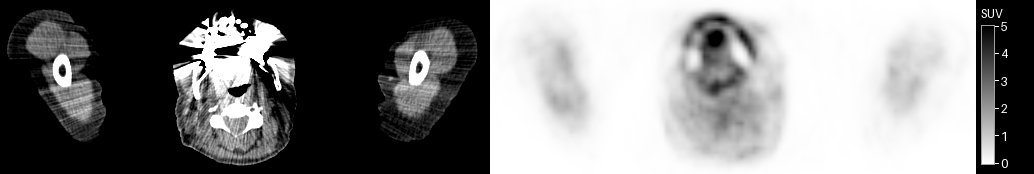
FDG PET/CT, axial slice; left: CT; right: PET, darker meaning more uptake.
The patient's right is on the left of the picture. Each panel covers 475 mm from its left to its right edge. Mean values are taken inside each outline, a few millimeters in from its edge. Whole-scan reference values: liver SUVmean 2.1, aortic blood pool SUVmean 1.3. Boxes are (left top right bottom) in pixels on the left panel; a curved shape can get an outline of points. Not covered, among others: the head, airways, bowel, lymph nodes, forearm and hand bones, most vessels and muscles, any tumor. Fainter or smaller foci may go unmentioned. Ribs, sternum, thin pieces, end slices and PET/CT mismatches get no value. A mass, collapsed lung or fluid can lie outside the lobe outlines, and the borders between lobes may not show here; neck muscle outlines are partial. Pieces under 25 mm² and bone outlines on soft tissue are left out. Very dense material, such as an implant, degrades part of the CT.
Level of the middle cervical spine.
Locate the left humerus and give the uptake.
At (409 50 428 85); SUVmean 0.8.
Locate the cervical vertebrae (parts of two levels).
At (213 103 262 132) and (209 106 217 111) and (210 116 217 125).
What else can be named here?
Right humerus: (53 54 71 87); SUVmean 0.9
Increased uptake at the level of the middle of the neck, over 4 cm in front of the spine, near the midline covers (203 15 264 67) (peak above SUV 5, the top of the scale). There is a focus of increased uptake at the level of the middle of the neck, near the midline, in front of the spine (peak SUV 4.3 in this picture), at (209 64 253 95). There is a focus of increased uptake at the level of the middle of the neck, over 4 cm in front of the spine, right of the midline (peak SUV 3.2 in this picture), at (196 36 199 44).